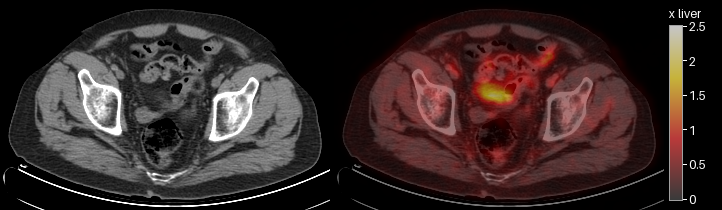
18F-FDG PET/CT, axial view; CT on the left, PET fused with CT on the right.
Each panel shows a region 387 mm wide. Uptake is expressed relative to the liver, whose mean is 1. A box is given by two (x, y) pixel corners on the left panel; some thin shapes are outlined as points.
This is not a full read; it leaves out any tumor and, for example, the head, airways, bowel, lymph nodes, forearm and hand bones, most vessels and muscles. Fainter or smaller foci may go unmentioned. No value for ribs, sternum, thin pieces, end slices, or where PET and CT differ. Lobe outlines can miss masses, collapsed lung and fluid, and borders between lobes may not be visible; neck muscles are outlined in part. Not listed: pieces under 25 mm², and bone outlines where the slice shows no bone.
The slice passes through the pelvis.
[{"structure": "left external iliac or femoral artery", "location": "(219, 73)-(224, 79)"}, {"structure": "right external iliac artery", "location": "(111, 65)-(117, 70)"}, {"structure": "left external iliac vein", "location": "(211, 77)-(220, 87)"}, {"structure": "right external iliac vein", "location": "(116, 70)-(123, 79)"}, {"structure": "left gluteus maximus", "location": "(187, 141)-(292, 183)", "uptake": "mean uptake 0.2 times the liver's"}, {"structure": "right gluteus maximus", "location": "(42, 129)-(138, 180)", "uptake": "mean uptake 0.3 times the liver's"}, {"structure": "left gluteus medius", "location": "(255, 88)-(297, 147)", "uptake": "mean uptake 0.3 times the liver's"}, {"structure": "right gluteus medius", "location": "(37, 77)-(67, 129)", "uptake": "mean uptake 0.3 times the liver's"}, {"structure": "left gluteus minimus", "location": "outline (265, 83) (269, 83) (273, 89) (270, 111) (252, 135) (240, 138) (254, 113)", "uptake": "mean uptake 0.4 times the liver's"}, {"structure": "right gluteus minimus", "location": "(62, 73)-(90, 125)", "uptake": "mean uptake 0.4 times the liver's"}, {"structure": "left iliopsoas", "location": "(220, 65)-(265, 90)", "uptake": "mean uptake 0.3 times the liver's"}, {"structure": "right iliopsoas", "location": "(73, 55)-(115, 85)", "uptake": "mean uptake 0.4 times the liver's"}, {"structure": "left ilium and acetabulum", "location": "(210, 77)-(258, 141)", "uptake": "mean uptake 0.3 times the liver's"}, {"structure": "right ilium and acetabulum", "location": "(78, 69)-(120, 135)", "uptake": "mean uptake 0.4 times the liver's"}, {"structure": "coccyx or lowest sacrum", "location": "(148, 173)-(181, 181)"}]
Further areas of uptake in the abdomen or pelvis: (155, 94)-(162, 96); peak uptake 2.1 times the liver's mean.